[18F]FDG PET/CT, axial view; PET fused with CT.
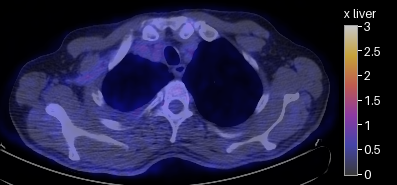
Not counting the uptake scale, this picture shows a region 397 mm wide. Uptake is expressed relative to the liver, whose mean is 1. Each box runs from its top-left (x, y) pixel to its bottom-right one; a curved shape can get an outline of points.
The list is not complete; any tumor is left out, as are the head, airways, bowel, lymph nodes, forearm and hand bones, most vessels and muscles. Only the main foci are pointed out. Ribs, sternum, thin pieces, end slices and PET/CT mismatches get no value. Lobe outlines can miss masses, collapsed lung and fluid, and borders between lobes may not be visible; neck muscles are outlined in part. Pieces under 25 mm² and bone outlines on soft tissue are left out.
The slice passes through the chest.
Anatomy and uptake:
- Upper lobe of the left lung: (183, 39) to (261, 126); about 0.2 x liver
- Upper lobe of the right lung: (102, 54) to (172, 116); about 0.3 x liver
- Left paraspinal muscles: (179, 120) to (205, 142); about 0.3 x liver
- Right paraspinal muscles: (142, 118) to (170, 141); about 0.4 x liver
- Left clavicle: (178, 22) to (194, 38)
- Right clavicle: (141, 25) to (159, 40); about 0.5 x liver
- Left scapula: outline (295, 93) (298, 97) (285, 106) (281, 119) (268, 134) (268, 139) (274, 147) (268, 149) (259, 140) (253, 140) (228, 150) (233, 143) (258, 136) (269, 128) (281, 113) (284, 96)
- Right scapula: outline (50, 103) (59, 104) (78, 127) (104, 135) (118, 143) (81, 135) (73, 142) (78, 159) (70, 158) (61, 123) (46, 111) (46, 106); about 0.4 x liver
- Sternum: (150, 16) to (186, 30)
- Vertebra: outline (175, 83) (182, 83) (185, 87) (188, 96) (186, 108) (191, 115) (180, 122) (174, 140) (171, 141) (173, 127) (169, 120) (163, 115) (154, 116) (151, 113) (164, 104) (167, 89)
- Right ribs: (109, 43) to (128, 69) and (92, 91) to (102, 105) and (143, 92) to (162, 112) and (102, 120) to (124, 130)
- Left ribs: (243, 53) to (257, 69) and (256, 94) to (267, 112) and (212, 128) to (234, 137)